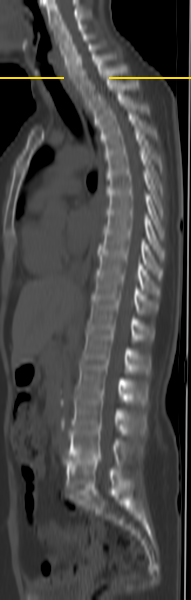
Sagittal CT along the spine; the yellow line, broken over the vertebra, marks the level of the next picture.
The slice is at C7.
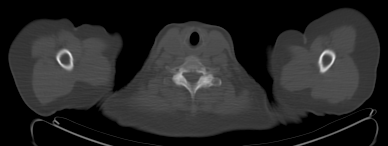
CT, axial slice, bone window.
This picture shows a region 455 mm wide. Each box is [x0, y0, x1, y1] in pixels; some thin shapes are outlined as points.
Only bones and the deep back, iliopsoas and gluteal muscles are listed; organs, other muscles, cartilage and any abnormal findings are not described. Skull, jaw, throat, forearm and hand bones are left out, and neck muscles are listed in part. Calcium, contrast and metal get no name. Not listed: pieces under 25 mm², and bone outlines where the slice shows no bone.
The C7 vertebra is at [166, 61, 217, 97]. The part of T1 is at [209, 77, 220, 85]. Left humerus: [318, 47, 336, 72]. Right humerus at [56, 48, 72, 70]. Left deep back muscles (part) at [198, 89, 217, 107]. The right deep back muscles (part) are at [163, 85, 186, 105].